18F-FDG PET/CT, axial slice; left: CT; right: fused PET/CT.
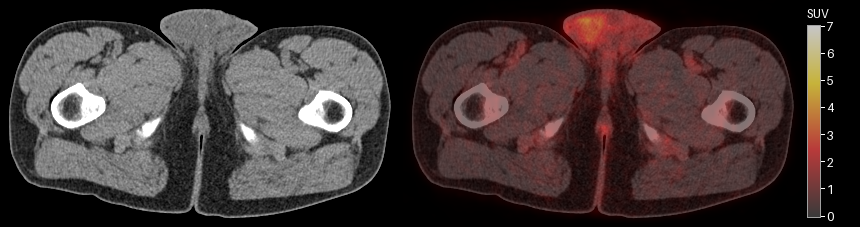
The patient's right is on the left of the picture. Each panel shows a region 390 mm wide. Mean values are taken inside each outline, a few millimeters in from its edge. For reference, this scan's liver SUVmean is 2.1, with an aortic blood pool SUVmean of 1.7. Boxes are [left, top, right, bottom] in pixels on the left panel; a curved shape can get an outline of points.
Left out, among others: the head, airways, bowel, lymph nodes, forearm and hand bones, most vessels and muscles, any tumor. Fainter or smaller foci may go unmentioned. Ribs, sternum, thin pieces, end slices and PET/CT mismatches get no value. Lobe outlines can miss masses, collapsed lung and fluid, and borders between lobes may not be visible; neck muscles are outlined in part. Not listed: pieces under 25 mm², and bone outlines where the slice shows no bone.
Pelvis.
Anatomy and uptake:
Left gluteus maximus: [232, 144, 352, 198]; mean SUV 0.5
Right gluteus maximus: [41, 139, 165, 194]; mean SUV 0.5
Left ischium: [241, 124, 254, 141]
Right ischium: [141, 119, 158, 137]
Left femur: [299, 90, 351, 131]; mean SUV 0.7
Right femur: [51, 83, 104, 128]; mean SUV 0.7